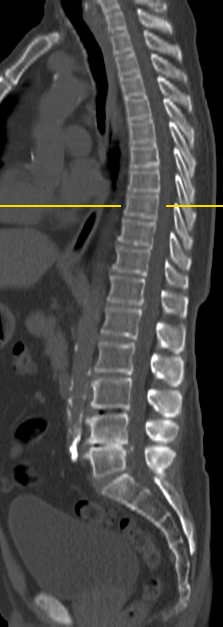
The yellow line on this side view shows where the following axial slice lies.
The line crosses the T9 vertebral body.
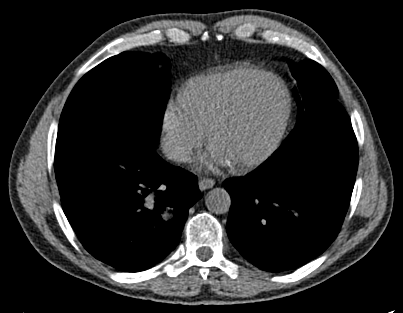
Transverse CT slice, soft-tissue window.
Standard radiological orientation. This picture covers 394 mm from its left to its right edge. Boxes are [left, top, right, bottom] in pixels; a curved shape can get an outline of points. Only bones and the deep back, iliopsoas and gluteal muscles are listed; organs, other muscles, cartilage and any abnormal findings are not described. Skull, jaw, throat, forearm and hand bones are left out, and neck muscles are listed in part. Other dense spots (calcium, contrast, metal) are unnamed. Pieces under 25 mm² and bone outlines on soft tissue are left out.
[{"structure": "part of T8", "location": "[200, 269, 208, 277]"}, {"structure": "T9 vertebra", "location": "[169, 214, 237, 277]"}, {"structure": "left 6th rib", "location": "[306, 46, 325, 65]"}, {"structure": "left 7th rib", "location": "[352, 112, 363, 145]"}, {"structure": "left 8th rib", "location": "[349, 178, 360, 217]"}, {"structure": "left 9th rib", "location": "outline 323,257 325,257 317,267 299,279 272,280 275,277 292,274"}, {"structure": "right 6th rib", "location": "outline 118,40 120,40 111,49 118,53 96,63 85,73 78,73 87,61 102,51 104,47"}, {"structure": "right 7th rib", "location": "[47, 123, 57, 171]"}, {"structure": "right 8th rib", "location": "outline 55,203 62,209 68,221 74,235 72,239 78,250 70,242 59,224 55,213"}, {"structure": "right 9th rib", "location": "outline 181,246 184,247 184,254 165,272 161,271 148,279 134,282 113,279 112,274 137,274 162,265"}, {"structure": "left deep back muscles", "location": "[210, 271, 260, 293]"}, {"structure": "right deep back muscles", "location": "[155, 269, 200, 291]"}]